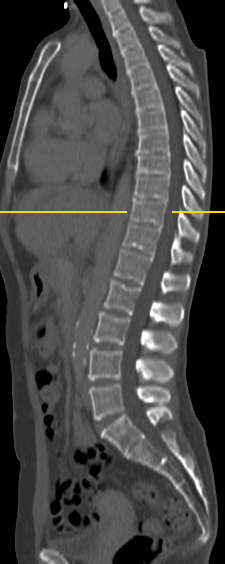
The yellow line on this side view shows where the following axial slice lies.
Level: T11.
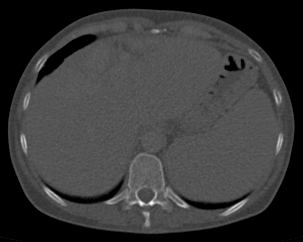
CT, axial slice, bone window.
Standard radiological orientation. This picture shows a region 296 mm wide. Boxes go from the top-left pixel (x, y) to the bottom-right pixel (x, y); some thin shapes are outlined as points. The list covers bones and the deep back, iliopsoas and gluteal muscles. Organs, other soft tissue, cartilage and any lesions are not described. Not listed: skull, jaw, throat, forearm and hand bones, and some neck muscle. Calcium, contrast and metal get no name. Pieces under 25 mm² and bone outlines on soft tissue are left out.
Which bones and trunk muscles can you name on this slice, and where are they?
| Structure | Location |
|---|---|
| part of T10 | (142, 210) to (149, 225) |
| T11 vertebra | (124, 153) to (171, 209) |
| left 7th rib | (249, 50) to (262, 61) |
| left 8th rib | (273, 90) to (280, 105) |
| left 9th rib | (275, 133) to (282, 155) |
| left 10th rib | (219, 199) to (246, 215) |
| left 11th rib | (166, 187) to (188, 208) |
| right 7th rib | (35, 55) to (46, 72) |
| right 8th rib | (24, 93) to (29, 109) |
| right 9th rib | (21, 135) to (26, 155) |
| right 10th rib | (44, 187) to (66, 205) |
| right 11th rib | (106, 188) to (127, 203) |
| left deep back muscles | (152, 209) to (198, 226) |
| right deep back muscles | (93, 207) to (141, 225) |